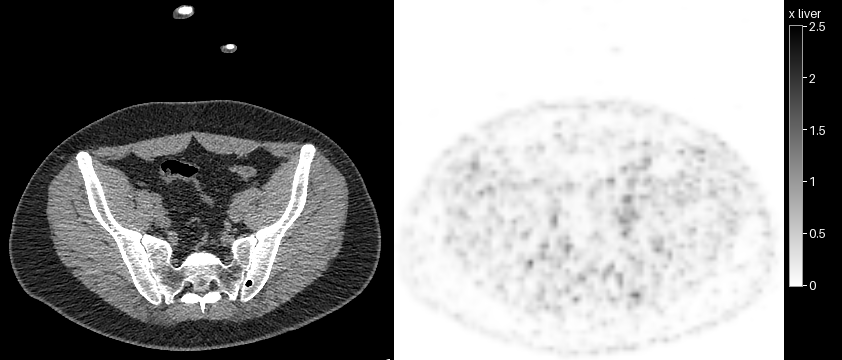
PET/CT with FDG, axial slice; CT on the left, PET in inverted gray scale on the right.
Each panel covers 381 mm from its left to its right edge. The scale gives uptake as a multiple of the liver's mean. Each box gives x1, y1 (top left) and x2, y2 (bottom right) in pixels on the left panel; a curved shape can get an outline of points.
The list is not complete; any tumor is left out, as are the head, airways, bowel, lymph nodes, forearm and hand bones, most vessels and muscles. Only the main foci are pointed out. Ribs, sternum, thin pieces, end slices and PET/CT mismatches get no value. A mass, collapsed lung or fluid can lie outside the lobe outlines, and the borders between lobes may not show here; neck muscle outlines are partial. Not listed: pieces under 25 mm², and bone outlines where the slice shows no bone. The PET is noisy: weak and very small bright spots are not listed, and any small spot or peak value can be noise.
The slice passes through the pelvis.
On this slice:
Right iliac artery: x1=152 y1=193 x2=160 y2=203
Left iliac vein: x1=229 y1=202 x2=242 y2=221
Right iliac vein: x1=153 y1=205 x2=165 y2=221
Left paraspinal muscles: x1=210 y1=301 x2=234 y2=318; about 0.1 x liver
Right paraspinal muscles: x1=167 y1=302 x2=199 y2=320; about 0.1 x liver
Left gluteus maximus: outline 332,245 331,257 319,275 268,311 250,312 250,305 281,275 311,261; about 0.1 x liver
Right gluteus maximus: outline 81,259 134,290 157,313 157,318 136,317 84,283 72,269 72,264; about 0.2 x liver
Left gluteus medius: x1=277 y1=168 x2=345 y2=267; about 0.2 x liver
Right gluteus medius: outline 56,178 65,179 68,185 69,203 75,217 122,259 125,274 107,269 91,258 70,263 59,252 49,221 49,191; about 0.2 x liver
Left gluteus minimus: outline 313,158 319,158 325,165 322,195 311,217 292,230 290,227 306,203 307,179; about 0.2 x liver
Right gluteus minimus: outline 72,168 78,171 86,201 111,243 96,234 76,212 67,184; about 0.3 x liver
Left iliopsoas muscle: x1=235 y1=155 x2=299 y2=227; about 0.3 x liver
Right iliopsoas muscle: x1=98 y1=165 x2=155 y2=229; about 0.2 x liver
Left iliac bone: outline 306,144 314,147 314,154 308,167 305,203 280,238 265,283 251,298 241,300 243,285 248,287 250,284 246,278 252,266 256,231 276,221 286,207 293,179 300,167 301,148; about 0.3 x liver
Right iliac bone: outline 81,151 91,158 92,169 112,214 126,227 142,235 140,244 159,293 157,303 147,300 138,291 120,247 93,214 86,182 76,160; about 0.3 x liver
Sacrum: x1=143 y1=236 x2=255 y2=303 and x1=178 y1=292 x2=220 y2=312; about 0.4 x liver